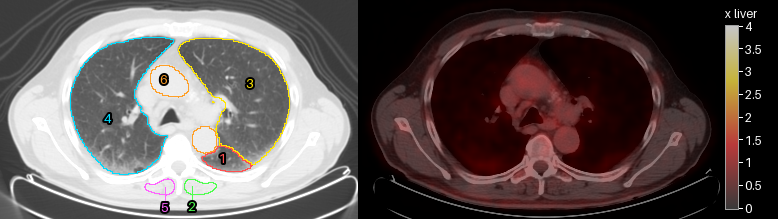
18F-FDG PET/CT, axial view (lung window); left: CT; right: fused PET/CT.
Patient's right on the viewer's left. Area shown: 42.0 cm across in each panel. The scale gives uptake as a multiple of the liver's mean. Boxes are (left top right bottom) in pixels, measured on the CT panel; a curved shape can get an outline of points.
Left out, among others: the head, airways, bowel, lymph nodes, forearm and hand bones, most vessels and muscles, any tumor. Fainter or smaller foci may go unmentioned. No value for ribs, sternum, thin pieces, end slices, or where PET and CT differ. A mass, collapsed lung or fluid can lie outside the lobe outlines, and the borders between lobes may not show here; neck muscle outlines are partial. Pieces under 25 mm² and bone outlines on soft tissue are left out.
Chest.
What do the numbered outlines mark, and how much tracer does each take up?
1: lower lobe of the left lung, about 0.4 x liver
2: left paraspinal muscles, about 0.3 x liver
3: upper lobe of the left lung, about 0.3 x liver
4: upper lobe of the right lung, about 0.4 x liver
5: right paraspinal muscles, about 0.4 x liver
6: aorta, about 0.8 x liver
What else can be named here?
Left scapula: outline 312,132 318,133 315,143 306,146 287,167 277,173 266,186 263,186 262,184 272,174 297,155
Right scapula: outline 37,117 45,121 59,148 75,165 86,173 87,179 60,152 50,135 38,128 33,120
Sternum: (168 23 194 37)
Vertebrae (parts of two levels): (166 136 190 159) and outline 170,159 174,159 169,167 176,175 167,175 154,183 150,182 149,178 161,171 and (181 159 209 181) and (173 176 181 193)
Right ribs: (125 31 139 37) and (79 43 100 63) and (62 80 70 103) and (65 121 79 152) and outline 163,156 164,164 142,180 111,183 100,176 102,173 111,176 135,175 156,165
Left ribs: (224 32 237 38) and (270 51 285 69) and (290 87 297 105) and (280 121 293 148) and outline 194,156 205,166 225,173 240,174 258,168 264,170 248,180 219,179 193,165 191,159